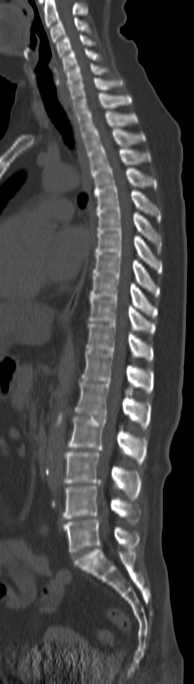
CT, side view through the middle of the spine, bone window.
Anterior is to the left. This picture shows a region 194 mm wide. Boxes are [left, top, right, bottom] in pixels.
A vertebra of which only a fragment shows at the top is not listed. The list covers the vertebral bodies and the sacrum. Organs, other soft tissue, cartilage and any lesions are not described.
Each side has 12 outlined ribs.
Numbering runs down from C1 and counts 12 vertebrae as thoracic, with or without ribs. That leaves six lumbar vertebrae above the sacrum. Such a spine can be numbered in other ways too.
Vertebral levels from the top down:
- C2: [45, 0, 58, 26] (only partly shown)
- C3: [51, 26, 63, 37]
- C4: [57, 39, 69, 52]
- C5: [62, 55, 75, 68]
- C6: [67, 69, 80, 82]
- C7: [70, 84, 83, 96]
- T1: [73, 102, 87, 113]
- T2: [79, 114, 92, 131]
- T3: [84, 135, 99, 152]
- T4: [90, 153, 108, 173]
- T5: [95, 174, 113, 190]
- T6: [97, 192, 119, 215]
- T7: [98, 216, 120, 230]
- T8: [98, 234, 120, 251]
- T9: [96, 255, 120, 272]
- T10: [93, 276, 117, 296]
- T11: [92, 300, 116, 318]
- T12: [88, 324, 114, 348]
- L1: [85, 351, 110, 380]
- L2: [78, 384, 106, 413]
- L3: [70, 417, 102, 446]
- L4: [65, 453, 97, 482]
- L5: [65, 486, 96, 516]
- L6: [66, 519, 97, 550]
- Sacrum and coccyx: [75, 549, 150, 674]